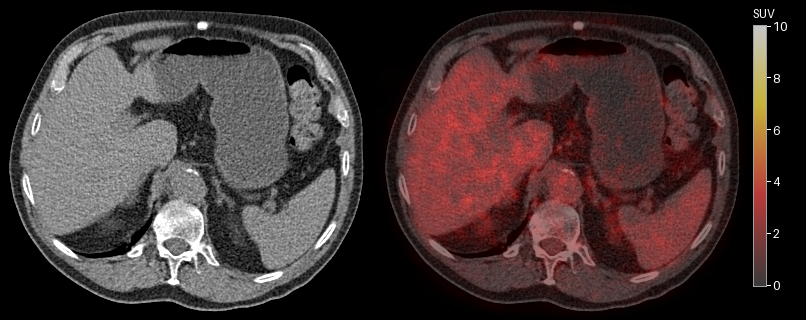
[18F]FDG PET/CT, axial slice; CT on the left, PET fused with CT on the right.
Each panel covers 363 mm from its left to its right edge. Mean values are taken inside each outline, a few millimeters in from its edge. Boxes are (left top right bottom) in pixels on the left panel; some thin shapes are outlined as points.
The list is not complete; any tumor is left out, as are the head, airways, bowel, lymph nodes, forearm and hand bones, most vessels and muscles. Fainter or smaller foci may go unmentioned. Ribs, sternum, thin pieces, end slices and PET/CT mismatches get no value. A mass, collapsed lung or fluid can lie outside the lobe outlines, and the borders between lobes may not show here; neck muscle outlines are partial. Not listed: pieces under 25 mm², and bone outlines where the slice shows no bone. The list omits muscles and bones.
Abdomen.
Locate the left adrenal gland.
At (214 180 232 206).
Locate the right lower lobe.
At (103 244 128 256) and (131 221 150 243).
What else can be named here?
Inferior vena cava: (139 158 156 173)
Right adrenal gland: (125 175 145 205)
Liver: (29 46 176 234) and (131 37 173 51); SUVmean about 2.3
Spleen: (242 169 335 268); SUVmean about 1.9
Portal and splenic vein: (128 117 138 123)
Stomach: (149 37 289 188); SUVmean about 0.7
Aorta: (171 171 202 199); SUVmean about 2.3